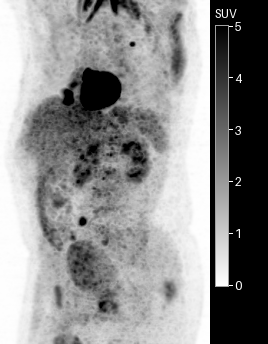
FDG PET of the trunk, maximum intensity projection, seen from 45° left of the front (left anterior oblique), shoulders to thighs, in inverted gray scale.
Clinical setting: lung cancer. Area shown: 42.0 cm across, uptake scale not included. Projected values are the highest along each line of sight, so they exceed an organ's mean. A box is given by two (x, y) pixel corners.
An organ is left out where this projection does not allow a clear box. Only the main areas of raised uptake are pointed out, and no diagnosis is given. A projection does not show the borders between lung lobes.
The heart is at (61, 64)-(123, 114), peak over SUV 5, where the scale ends. Liver, (20, 95)-(113, 189), projected value about SUV 3.0. The spleen is at (122, 106)-(168, 158), projected value about SUV 2.6. Left kidney, (112, 131)-(154, 189), peak over SUV 5, where the scale ends. The right kidney is at (66, 131)-(106, 194), peak over SUV 5, where the scale ends. Urinary bladder (68, 251)-(113, 294): peak SUV 4.8 in this picture.
A focus of increased uptake lies in the right lung field, in or next to the right middle lobe, at (81, 67)-(99, 82); peak over SUV 5, where the scale ends. Focal uptake over the liver, at (61, 88)-(75, 106): peak over SUV 5, where the scale ends. Focal uptake over the right gluteus medius, at (78, 217)-(87, 225): peak over SUV 5, where the scale ends. An area of increased uptake lies in the lower neck, left of the midline, covering (109, 0)-(141, 20); peak over SUV 5, where the scale ends. There is a focus of increased uptake in the lower neck, left of the midline (peak over SUV 5, where the scale ends), at (86, 0)-(108, 23). There is a focus of increased uptake in the left lung field, in or next to the left upper lobe (peak over SUV 5, where the scale ends), at (129, 41)-(135, 47).
Further areas of uptake project over the abdomen or pelvis at (98, 299)-(109, 312); peak over SUV 5, where the scale ends.